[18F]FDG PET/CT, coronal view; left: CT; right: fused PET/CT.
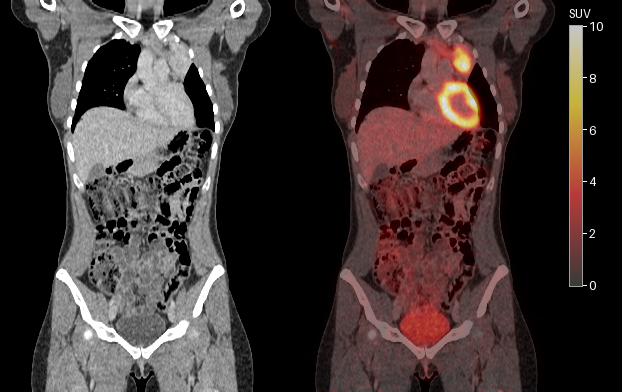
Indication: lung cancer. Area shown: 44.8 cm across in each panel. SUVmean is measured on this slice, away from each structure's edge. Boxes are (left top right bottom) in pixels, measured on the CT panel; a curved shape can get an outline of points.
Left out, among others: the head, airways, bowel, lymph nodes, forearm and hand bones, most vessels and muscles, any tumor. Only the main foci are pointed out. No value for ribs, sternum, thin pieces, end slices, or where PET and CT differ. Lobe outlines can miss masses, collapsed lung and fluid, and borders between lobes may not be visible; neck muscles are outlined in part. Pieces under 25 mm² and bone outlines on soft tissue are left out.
The plane lies in the front part of the trunk.
| Structure | Location | Uptake |
|---|---|---|
| urinary bladder | (116 313 164 344) | peak SUV 4.2 in this picture |
| gallbladder | (88 163 104 179) | SUVmean about 0.8, below the liver |
| liver | (73 107 177 183) | SUVmean about 1.9 |
| left lower lobe | (196 105 212 127) | - |
| right lower lobe | (72 114 79 130) | - |
| right middle lobe | (76 75 127 113) | SUVmean about 0.5, well below the liver |
| left upper lobe | outline 192,64 197,69 197,74 205,88 209,102 212,105 211,110 207,104 198,106 198,98 195,92 184,82 187,71 and (207 114 214 128) | SUVmean about 0.4, well below the liver |
| right upper lobe | (84 39 139 78) | SUVmean about 0.5, well below the liver |
| pancreas | (128 159 157 175) | - |
| stomach | outline 180,129 186,129 190,133 189,143 181,155 158,158 157,160 149,158 148,160 142,160 131,168 133,159 147,156 160,144 170,141 | SUVmean about 0.8, below the liver |
| myocardium | outline 163,81 180,84 187,94 194,111 192,127 184,128 170,125 156,112 153,92 | SUVmean about 9.2, well above the liver |
| right atrium | (121 75 142 108) | SUVmean about 1.2, below the liver |
| left ventricle | (163 88 189 125) | SUVmean about 3.6, above the liver |
| right ventricle | (135 90 169 127) | SUVmean about 1.9, similar to the liver |
| aorta | (137 51 155 89) | SUVmean about 1.3, below the liver |
| left iliac artery | (170 300 174 307) | - |
| right iliac artery | (109 298 112 305) | - |
| left external iliac or femoral vein | (168 306 174 322) | - |
| right external iliac or femoral vein | (107 306 115 320) | - |
| main pulmonary artery | (154 58 167 82) | SUVmean about 1.2, below the liver |
| left gluteus medius | (212 281 227 323) | SUVmean about 0.6 |
| right gluteus medius | (51 293 62 325) | SUVmean about 0.6 |
| left gluteus minimus | (205 283 217 325) | SUVmean about 0.7 |
| right gluteus minimus | (60 283 75 320) | SUVmean about 0.7 |
| left iliopsoas | (175 274 208 318) and (192 336 208 359) | SUVmean about 0.7 |
| right iliopsoas | (76 281 106 320) and (74 343 89 361) | SUVmean about 0.7 |
| left acetabulum and pubic bone | outline 180,321 185,321 186,323 180,337 163,340 153,352 148,354 148,357 143,357 142,349 153,343 168,328 173,328 | SUVmean about 1.1 |
| left ilium | outline 217,264 222,266 223,273 209,285 200,312 197,316 193,316 193,309 198,301 198,296 207,284 210,272 | SUVmean about 1.2 |
| right ilium, acetabulum and pubic bone | outline 60,268 63,268 73,281 91,320 113,328 118,336 132,347 138,349 139,355 137,357 133,357 117,340 107,340 99,337 92,324 84,320 70,287 56,275 | SUVmean about 1.1 |
| left clavicle | (153 21 171 37) | SUVmean about 1.1 |
| right clavicle | (113 17 139 37) | SUVmean about 1.1 |
| right femur | (84 328 91 338) | - |
| left humerus | (231 0 244 18) | SUVmean about 0.6 |
| right humerus | (40 0 55 10) | SUVmean about 0.6 |
| right ribs | (112 34 120 38) and (93 47 98 52) and (82 62 86 72) and (76 83 80 91) and (72 99 75 110) and (67 116 71 127) and (67 143 73 158) and (74 174 81 187) | - |
| left ribs | (189 51 192 57) and (198 68 202 76) and (206 86 209 95) and (213 105 216 113) and (215 122 218 132) and (212 144 216 157) and (203 178 209 188) | - |
Increased uptake in or close to the urinary bladder lies at (129 319 131 322), (149 313 152 316) and (149 321 153 322); brightest of these: peak SUV 4.2 in this picture.
Increased uptake in the chest, left of the midline, next to the pulmonary artery covers (151 45 187 76) (peak over SUV 10, where the scale ends).